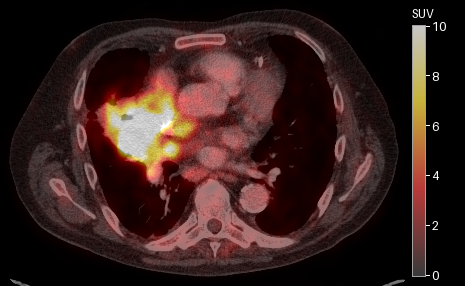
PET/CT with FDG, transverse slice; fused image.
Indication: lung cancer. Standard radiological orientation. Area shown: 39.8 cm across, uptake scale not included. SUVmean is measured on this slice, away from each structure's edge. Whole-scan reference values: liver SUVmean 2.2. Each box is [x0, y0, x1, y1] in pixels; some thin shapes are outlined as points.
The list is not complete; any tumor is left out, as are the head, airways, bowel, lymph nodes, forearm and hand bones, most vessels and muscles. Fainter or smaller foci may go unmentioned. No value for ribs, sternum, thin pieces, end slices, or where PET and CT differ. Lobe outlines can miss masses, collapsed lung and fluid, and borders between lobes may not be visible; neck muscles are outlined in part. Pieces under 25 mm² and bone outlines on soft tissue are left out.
Thoracic level.
On this slice:
- Left lower lobe: [256, 157, 332, 235]; SUVmean 0.7, well below the liver
- Right lower lobe: [104, 176, 191, 239]; SUVmean 0.9, below the liver
- Right middle lobe: [86, 50, 148, 185]; SUVmean 0.8, well below the liver
- Left upper lobe: [252, 36, 336, 164]; SUVmean 0.6, well below the liver
- Right upper lobe: [126, 48, 148, 69] and [92, 53, 109, 70]
- Myocardium: [230, 63, 285, 130]; SUVmean 1.3, below the liver
- Left atrium: [193, 128, 239, 164]; SUVmean 2.0, similar to the liver
- Right atrium: [147, 70, 174, 112]
- Right ventricle: [189, 48, 249, 93]; SUVmean 1.6, below the liver
- Aorta: [178, 83, 223, 116] and [240, 183, 268, 212]; SUVmean 2.0, similar to the liver
- Left deep back muscles: [220, 242, 259, 260]; SUVmean 1.5
- Right deep back muscles: [171, 242, 209, 260]; SUVmean 1.1
- Left scapula: [340, 156, 370, 200]
- Right scapula: outline 53,178 60,179 64,183 71,199 93,216 87,214 66,196 58,194 50,185 50,180
- Sternum: [175, 33, 225, 48]
- Vertebrae (parts of two levels): [178, 180, 249, 249] and [210, 242, 219, 255]; SUVmean 1.7
- Right ribs: [75, 70, 85, 107] and [76, 123, 85, 147] and [84, 163, 95, 187] and [101, 205, 122, 235] and outline 193,212 196,222 177,245 168,250 147,249 144,246 174,232
- Left ribs: [295, 31, 323, 59] and [333, 85, 342, 110] and [335, 134, 345, 159] and [318, 185, 332, 215] and outline 234,213 258,233 294,241 280,247 260,246 233,223
An area of increased uptake lies in the chest, right of the midline, next to the right middle lobe and the right atrium, covering [102, 82, 198, 178]; peak above SUV 10, the top of the scale.